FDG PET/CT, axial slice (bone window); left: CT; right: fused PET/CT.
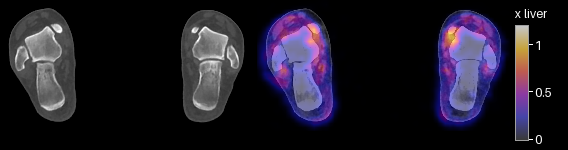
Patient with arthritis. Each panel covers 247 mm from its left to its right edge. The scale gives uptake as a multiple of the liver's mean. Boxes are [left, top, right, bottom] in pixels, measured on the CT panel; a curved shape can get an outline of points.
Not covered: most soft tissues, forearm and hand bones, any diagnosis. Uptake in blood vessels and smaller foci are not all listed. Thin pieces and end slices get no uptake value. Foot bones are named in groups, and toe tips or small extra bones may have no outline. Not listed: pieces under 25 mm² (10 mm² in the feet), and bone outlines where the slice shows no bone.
The slice passes through the ankles or feet.
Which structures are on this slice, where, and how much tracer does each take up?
The left fibula is at [225, 44, 238, 68]. Right fibula, [15, 44, 29, 70], mean uptake 0.2 times the liver's. The left tibia is at [192, 26, 200, 34]. Right tibia at [50, 23, 62, 36]. Left tarsal bones [193, 26, 227, 109]: mean uptake 0.1 times the liver's outside the focus. Right tarsal bones [24, 24, 65, 109]: mean uptake 0.2 times the liver's.
A focus of increased uptake lies at the edge of the left tarsal bones, at [190, 32, 198, 43]; peak uptake 1.0 times the liver's mean. A blood vessel, other physiologic uptake, inflammation or a lesion can look like this.